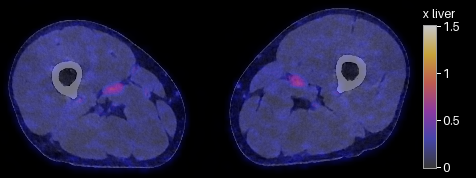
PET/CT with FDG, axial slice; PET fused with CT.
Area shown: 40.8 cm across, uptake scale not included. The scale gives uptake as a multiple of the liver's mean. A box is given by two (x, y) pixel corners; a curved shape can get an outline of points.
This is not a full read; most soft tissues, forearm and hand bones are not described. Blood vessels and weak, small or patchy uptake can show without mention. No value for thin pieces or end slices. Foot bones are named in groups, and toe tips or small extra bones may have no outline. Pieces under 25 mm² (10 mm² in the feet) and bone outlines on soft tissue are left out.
Thigh level.
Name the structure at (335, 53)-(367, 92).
Left femur, about 0.1 x liver.
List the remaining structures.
Right femur: (51, 59)-(83, 98); about 0.1 x liver